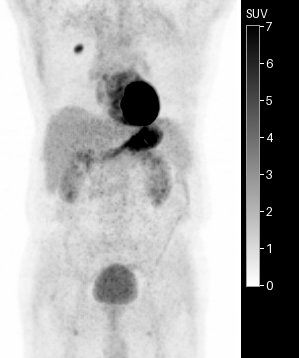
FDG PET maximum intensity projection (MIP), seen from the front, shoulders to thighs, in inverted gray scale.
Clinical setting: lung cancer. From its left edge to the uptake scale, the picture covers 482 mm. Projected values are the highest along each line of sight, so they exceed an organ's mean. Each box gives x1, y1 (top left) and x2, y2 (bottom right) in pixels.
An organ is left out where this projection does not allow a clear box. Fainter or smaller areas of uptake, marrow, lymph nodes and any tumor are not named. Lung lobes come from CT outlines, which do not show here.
[{"structure": "heart", "location": "x1=93 y1=68 x2=160 y2=129", "uptake": "peak over SUV 7, where the scale ends"}, {"structure": "liver", "location": "x1=41 y1=106 x2=167 y2=199", "uptake": "projected value about SUV 2.5"}, {"structure": "spleen", "location": "x1=144 y1=117 x2=191 y2=175", "uptake": "projected value about SUV 1.9"}, {"structure": "stomach", "location": "x1=89 y1=119 x2=165 y2=175", "uptake": "peak over SUV 7, where the scale ends"}, {"structure": "right kidney", "location": "x1=52 y1=147 x2=97 y2=208", "uptake": "peak SUV 5.0 in this picture"}, {"structure": "left kidney", "location": "x1=130 y1=138 x2=173 y2=208", "uptake": "peak SUV 4.5 in this picture"}, {"structure": "urinary bladder", "location": "x1=92 y1=266 x2=137 y2=309", "uptake": "peak SUV 5.0 in this picture"}]
There is a focus of increased uptake in the right lung field, in or next to the right upper lobe (peak SUV 6.4 in this picture), at x1=73 y1=42 x2=83 y2=54.